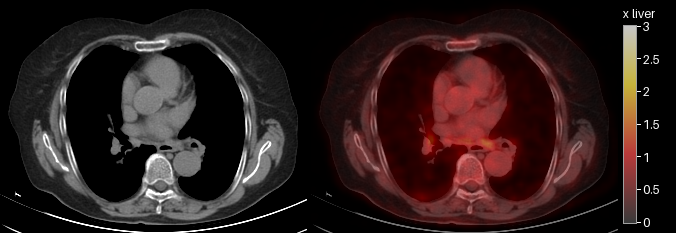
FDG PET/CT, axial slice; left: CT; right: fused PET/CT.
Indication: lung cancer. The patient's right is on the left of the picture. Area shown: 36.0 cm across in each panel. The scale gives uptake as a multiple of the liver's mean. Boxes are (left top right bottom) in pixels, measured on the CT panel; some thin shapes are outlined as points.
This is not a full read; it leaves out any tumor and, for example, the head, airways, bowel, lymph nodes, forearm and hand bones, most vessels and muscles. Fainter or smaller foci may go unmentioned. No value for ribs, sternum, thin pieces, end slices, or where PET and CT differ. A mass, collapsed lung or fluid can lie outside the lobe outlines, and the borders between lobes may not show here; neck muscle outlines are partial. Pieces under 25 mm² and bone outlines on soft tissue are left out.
The slice passes through the chest.
The left lower lobe is at (179 141 241 199), mean uptake 0.3 times the liver's. Right lower lobe (79 145 154 200): mean uptake 0.4 times the liver's. The right middle lobe is at (67 55 131 157), mean uptake 0.3 times the liver's. Left upper lobe (164 45 244 149): mean uptake 0.3 times the liver's. Right upper lobe at (91 46 136 62) and (77 158 86 164). Left atrium at (148 117 169 135). Right atrium, (120 75 136 104), mean uptake 0.8 times the liver's. The aorta is at (133 86 162 113) and (173 151 200 176), mean uptake 0.9 times the liver's. The junction of the right ventricular outflow tract and the main pulmonary artery is at (145 59 180 96), mean uptake 0.7 times the liver's. The left deep back muscles are at (163 200 192 213). Right deep back muscles: (128 200 154 213). Left scapula at (243 142 270 182). The right scapula is at (43 135 68 171). Sternum: (135 40 166 51). Vertebrae (parts of two levels) (145 155 172 184) and (145 190 180 201) and (157 204 160 213): mean uptake 0.8 times the liver's. The right ribs are at (67 60 79 77) and (60 90 65 105) and (60 118 65 134) and (67 146 77 175). The left ribs are at (221 59 236 74) and (240 88 247 102) and (245 117 250 137) and (231 154 245 191).